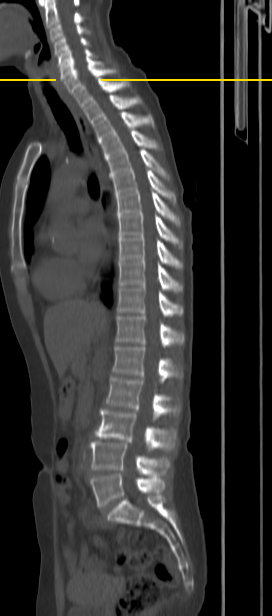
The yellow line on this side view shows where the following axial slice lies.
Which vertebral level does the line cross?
The line runs through the body of C7.
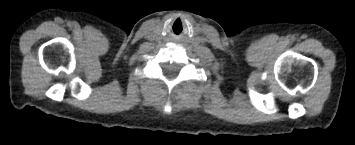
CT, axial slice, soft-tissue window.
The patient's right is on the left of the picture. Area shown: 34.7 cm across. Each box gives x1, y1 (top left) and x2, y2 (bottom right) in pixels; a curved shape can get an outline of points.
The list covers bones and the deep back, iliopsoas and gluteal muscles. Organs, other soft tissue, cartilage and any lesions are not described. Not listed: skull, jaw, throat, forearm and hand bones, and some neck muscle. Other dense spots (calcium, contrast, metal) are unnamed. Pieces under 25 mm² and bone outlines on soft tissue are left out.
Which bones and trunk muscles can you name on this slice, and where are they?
C7 vertebra at x1=143 y1=48 x2=187 y2=76 and x1=175 y1=64 x2=193 y2=80 and x1=190 y1=59 x2=198 y2=62. Part of T1 at x1=187 y1=68 x2=205 y2=79 and x1=136 y1=69 x2=146 y2=75. The left clavicle is at x1=250 y1=92 x2=275 y2=112. Right clavicle: x1=71 y1=78 x2=90 y2=98. The left humerus is at x1=274 y1=51 x2=317 y2=94. The right humerus is at x1=39 y1=37 x2=74 y2=75. Left scapula: x1=289 y1=102 x2=304 y2=117. Right scapula: x1=47 y1=82 x2=65 y2=100. Left deep back muscles at x1=174 y1=82 x2=200 y2=107. The right deep back muscles are at x1=140 y1=79 x2=162 y2=103.